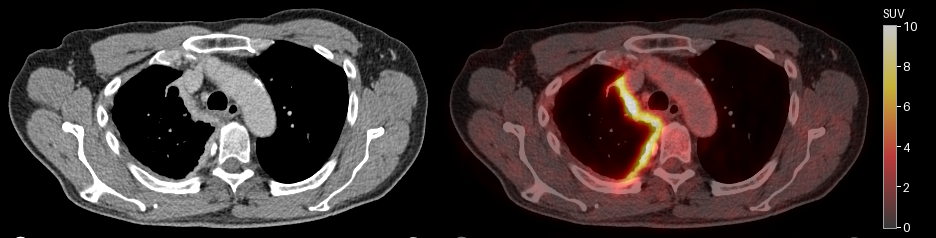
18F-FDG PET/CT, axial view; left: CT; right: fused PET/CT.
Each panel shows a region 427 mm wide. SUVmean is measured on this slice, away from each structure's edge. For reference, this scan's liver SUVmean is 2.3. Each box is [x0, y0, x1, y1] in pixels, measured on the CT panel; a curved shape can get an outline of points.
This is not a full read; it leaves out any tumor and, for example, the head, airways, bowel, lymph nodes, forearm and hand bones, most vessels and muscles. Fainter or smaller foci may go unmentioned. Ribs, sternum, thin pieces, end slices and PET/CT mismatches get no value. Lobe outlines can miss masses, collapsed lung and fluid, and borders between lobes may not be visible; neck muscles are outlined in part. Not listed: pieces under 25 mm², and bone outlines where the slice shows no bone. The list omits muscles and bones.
Chest.
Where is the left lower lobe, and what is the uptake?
At [257, 148, 323, 182]; SUVmean 0.5, well below the liver.
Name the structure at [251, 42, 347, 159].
Left upper lobe, SUVmean 0.4, well below the liver.
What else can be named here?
Aorta: [215, 65, 274, 136]; SUVmean 1.7, below the liver
Right upper lobe: [114, 66, 200, 178]; SUVmean 0.6, well below the liver
Increased uptake in the chest, right of the midline, next to the right upper lobe and a right rib covers [164, 67, 225, 184] (peak above SUV 10, the top of the scale).